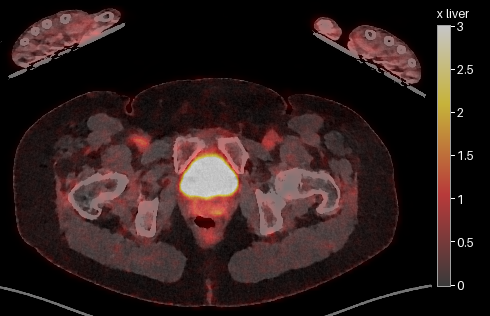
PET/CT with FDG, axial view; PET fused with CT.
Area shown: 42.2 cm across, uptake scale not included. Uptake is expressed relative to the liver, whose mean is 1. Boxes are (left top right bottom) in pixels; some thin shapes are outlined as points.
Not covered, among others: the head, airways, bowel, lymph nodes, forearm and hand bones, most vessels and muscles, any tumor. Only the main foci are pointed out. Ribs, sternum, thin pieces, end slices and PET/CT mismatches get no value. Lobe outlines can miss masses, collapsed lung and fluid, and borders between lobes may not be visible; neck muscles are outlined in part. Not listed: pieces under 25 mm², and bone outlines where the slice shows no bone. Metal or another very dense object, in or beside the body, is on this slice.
Pelvis.
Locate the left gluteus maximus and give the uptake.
At (233 207 353 281); mean uptake 0.2 times the liver's.
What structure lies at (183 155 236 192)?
Urinary bladder, peak above 3 times the liver's mean, the top of the scale.
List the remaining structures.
Left acetabulum and ischium: (254 188 286 235); mean uptake 0.3 times the liver's
Left femoral artery: (273 136 278 141)
Left femur: (277 167 340 214); mean uptake 0.2 times the liver's
Right iliopsoas: (102 144 130 167); mean uptake 0.3 times the liver's
Left femoral vein: (262 134 273 147)
Right pubic bone: (173 136 203 172); mean uptake 0.5 times the liver's
Right gluteus maximus: (62 214 183 278); mean uptake 0.2 times the liver's
Right femoral artery: (133 134 140 141)
Left iliopsoas: (281 136 312 164); mean uptake 0.3 times the liver's
Left pubic bone: (216 138 249 173); mean uptake 0.4 times the liver's
Right femur: (68 172 127 218); mean uptake 0.2 times the liver's
Right ischium: (136 198 158 237); mean uptake 0.3 times the liver's
Right femoral vein: (139 138 147 144)